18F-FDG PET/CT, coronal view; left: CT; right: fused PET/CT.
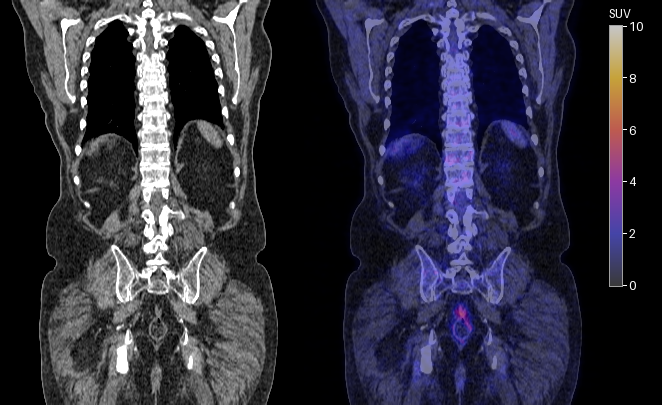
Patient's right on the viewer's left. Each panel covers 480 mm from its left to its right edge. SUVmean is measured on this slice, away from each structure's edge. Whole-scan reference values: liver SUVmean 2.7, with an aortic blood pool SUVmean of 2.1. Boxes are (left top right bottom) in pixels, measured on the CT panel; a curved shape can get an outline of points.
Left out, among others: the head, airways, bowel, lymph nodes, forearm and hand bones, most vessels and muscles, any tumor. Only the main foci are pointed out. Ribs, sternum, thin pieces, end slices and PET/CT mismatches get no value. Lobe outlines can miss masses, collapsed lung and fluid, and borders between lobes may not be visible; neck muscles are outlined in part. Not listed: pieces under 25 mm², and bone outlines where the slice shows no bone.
The plane lies in the back part of the trunk.
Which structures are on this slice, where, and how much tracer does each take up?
[{"structure": "liver", "location": "(89 139 104 153)"}, {"structure": "lower lobe of the left lung", "location": "(166 41 222 141)", "uptake": "mean SUV 0.7, well below the liver"}, {"structure": "lower lobe of the right lung", "location": "(84 66 136 153)", "uptake": "mean SUV 0.8, well below the liver"}, {"structure": "upper lobe of the left lung", "location": "(171 26 207 57)", "uptake": "mean SUV 0.6, well below the liver"}, {"structure": "upper lobe of the right lung", "location": "(88 21 133 83)", "uptake": "mean SUV 0.6, well below the liver"}, {"structure": "spleen", "location": "(196 122 221 145)", "uptake": "mean SUV 2.0, below the liver"}, {"structure": "left paraspinal muscles", "location": "(170 223 201 256) and (154 0 169 12)", "uptake": "mean SUV 0.8"}, {"structure": "right paraspinal muscles", "location": "(126 236 146 260) and (126 0 141 14)"}, {"structure": "left gluteus maximus", "location": "(211 281 262 404)", "uptake": "mean SUV 0.8"}, {"structure": "right gluteus maximus", "location": "(53 283 94 404)", "uptake": "mean SUV 0.8"}, {"structure": "left gluteus medius", "location": "(200 251 228 299)", "uptake": "mean SUV 0.9"}, {"structure": "right gluteus medius", "location": "(86 249 116 301)", "uptake": "mean SUV 1.0"}, {"structure": "left psoas muscle", "location": "(173 178 181 194)"}, {"structure": "right psoas muscle", "location": "(131 180 138 209)"}, {"structure": "left iliac bone", "location": "(180 246 206 303)", "uptake": "mean SUV 1.5"}, {"structure": "left pelvic bone", "location": "(180 330 187 344)"}, {"structure": "left ischium", "location": "(188 354 191 368)"}, {"structure": "right iliac bone", "location": "(111 244 133 301)", "uptake": "mean SUV 1.7"}, {"structure": "right pelvic bone", "location": "(117 330 132 372)", "uptake": "mean SUV 0.9"}, {"structure": "sacrum", "location": "(130 266 184 301)", "uptake": "mean SUV 1.4"}, {"structure": "left scapula", "location": "outline 236,6 232,31 234,34 239,85 235,102 233,102 232,99 236,93 238,83 238,75 235,70 233,34 226,23 215,20 215,17 224,17 and (239 0 246 3)", "uptake": "mean SUV 1.2"}, {"structure": "right scapula", "location": "outline 64,15 68,19 74,19 76,21 74,25 68,25 66,31 64,32 64,59 67,69 66,89 71,96 74,96 73,100 69,98 65,91 66,71 64,63 64,47 62,42 62,28 60,25 60,21", "uptake": "mean SUV 1.0"}, {"structure": "vertebrae (parts of 17 levels)", "location": "(143 0 151 6) and (142 9 153 18) and (150 11 169 27) and (129 13 146 27) and (152 26 163 36) and (136 28 144 36) and (139 37 144 53) and (154 37 158 48) and (140 54 160 68) and (141 69 160 83) and (141 82 163 98) and (143 97 165 113) and (143 114 165 128) and (140 129 168 145) and (140 148 169 164) and (140 167 168 186) and (143 187 154 200) and (161 189 167 198) and outline 166,204 170,210 181,212 183,216 182,218 179,216 167,217 165,221 167,233 166,237 164,237 159,224 159,214 and (141 210 153 239) and (168 223 172 235) and (144 225 146 235) and (144 234 166 252) and (147 253 165 263)", "uptake": "mean SUV 2.0"}, {"structure": "right ribs", "location": "outline 117,15 126,15 128,17 128,21 115,18 114,20 102,23 95,29 97,22 101,19 111,19 and (128 28 134 35) and (86 37 94 46) and (133 39 138 48) and (82 52 88 61) and (137 52 140 61) and (137 66 141 76) and (81 67 86 74) and (137 79 141 89) and (81 81 86 89) and (139 96 142 104) and (81 97 85 108) and (138 112 141 119) and (81 120 85 130) and (75 144 80 155) and (74 176 78 183) and (84 202 88 205)"}, {"structure": "left ribs", "location": "(174 13 188 20) and (166 26 173 31) and (194 28 206 35) and (160 39 166 46) and (206 41 212 50) and (159 51 163 61) and (213 54 218 63) and (161 62 164 74) and (215 69 221 78) and (163 79 165 87) and (218 86 223 96) and (165 94 166 102) and (222 107 226 117) and (166 112 168 119) and (227 135 232 143) and (234 167 238 175) and (230 202 233 207)"}]
There is increased uptake at (153 309 160 316) (SUV up to 4.9 here).